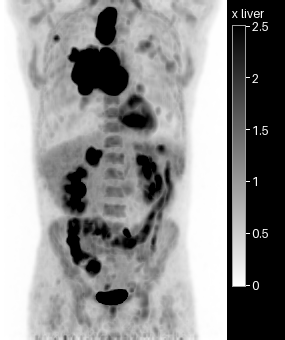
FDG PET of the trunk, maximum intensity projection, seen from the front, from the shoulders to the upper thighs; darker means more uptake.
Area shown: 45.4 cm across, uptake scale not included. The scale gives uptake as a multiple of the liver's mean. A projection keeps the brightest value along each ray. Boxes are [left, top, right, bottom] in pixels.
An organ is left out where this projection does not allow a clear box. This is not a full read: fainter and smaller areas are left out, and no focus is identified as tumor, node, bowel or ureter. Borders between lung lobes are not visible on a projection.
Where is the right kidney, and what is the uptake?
At [53, 159, 93, 218]; peak over 2.5 x liver, where the scale ends.
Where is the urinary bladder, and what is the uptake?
At [94, 289, 128, 308]; peak over 2.5 x liver, where the scale ends.
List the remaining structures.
Heart: [97, 70, 158, 135]; peak over 2.5 x liver, where the scale ends
Left kidney: [129, 147, 170, 205]; peak over 2.5 x liver, where the scale ends
Increased uptake in the chest covers [67, 7, 129, 95] (peak over 2.5 x liver, where the scale ends). There is a focus of increased uptake over the liver (peak over 2.5 x liver, where the scale ends), at [85, 147, 102, 165]. Focal uptake in the lower chest or upper abdomen, left of the midline, at [157, 144, 167, 153]: peak over 2.5 x liver, where the scale ends. There is a focus of increased uptake in the right lung field, in or next to the right upper lobe (peak uptake 2.4 times the liver's mean), at [52, 34, 59, 42]. A focus of increased uptake lies in the lower neck, left of the midline, at [131, 0, 142, 10]; peak uptake 1.8 times the liver's mean. A focus of increased uptake lies in the lower neck, right of the midline, at [89, 0, 98, 5]; peak uptake 1.8 times the liver's mean.
Further increased uptake at [111, 212, 155, 250], [84, 257, 101, 275] and [156, 197, 164, 208] (brightest of these: peak over 2.5 x liver, where the scale ends) lies outside the named organs, though on this projection it may overlap them. There is also increased uptake at [66, 217, 91, 265], [82, 219, 111, 240] and [164, 167, 171, 190] on this projection (brightest of these: peak over 2.5 x liver, where the scale ends).